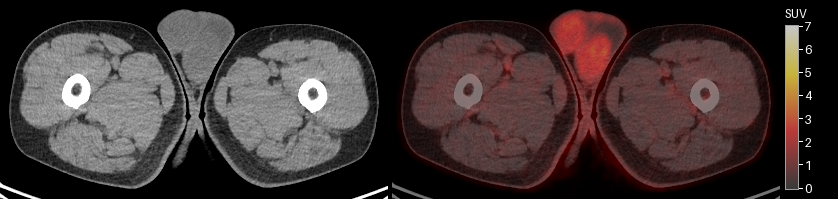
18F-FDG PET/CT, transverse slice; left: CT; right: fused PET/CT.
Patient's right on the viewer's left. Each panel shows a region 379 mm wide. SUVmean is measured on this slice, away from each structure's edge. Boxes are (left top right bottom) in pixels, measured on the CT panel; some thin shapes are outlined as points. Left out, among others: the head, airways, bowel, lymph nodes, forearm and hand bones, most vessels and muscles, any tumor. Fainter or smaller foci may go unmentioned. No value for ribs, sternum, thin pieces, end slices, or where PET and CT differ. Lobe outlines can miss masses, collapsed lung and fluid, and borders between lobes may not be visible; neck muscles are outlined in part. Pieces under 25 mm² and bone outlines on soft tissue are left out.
Upper thighs.
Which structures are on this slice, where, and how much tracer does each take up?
Left gluteus maximus, (284 126 334 167), SUVmean 0.5. The right gluteus maximus is at (54 125 126 169), SUVmean 0.5. Left femur, (298 78 327 111), SUVmean 0.5. Right femur (62 74 90 108): SUVmean 0.4.